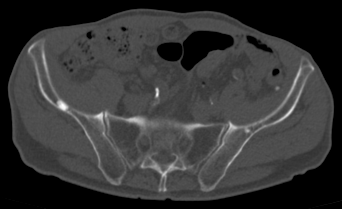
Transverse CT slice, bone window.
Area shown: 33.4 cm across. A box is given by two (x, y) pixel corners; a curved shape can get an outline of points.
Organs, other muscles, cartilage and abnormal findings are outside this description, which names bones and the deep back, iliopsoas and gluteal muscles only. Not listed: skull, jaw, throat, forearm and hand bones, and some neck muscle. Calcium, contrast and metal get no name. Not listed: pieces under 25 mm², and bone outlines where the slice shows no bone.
Pelvis.
Left ilium at outline (302, 56) (309, 59) (313, 71) (302, 87) (295, 108) (287, 117) (251, 135) (218, 183) (210, 191) (202, 191) (200, 169) (222, 141) (226, 124) (247, 124) (272, 112) (290, 89). Right ilium at outline (42, 38) (48, 72) (61, 97) (85, 112) (105, 112) (102, 116) (105, 135) (124, 164) (121, 164) (124, 174) (118, 185) (106, 180) (97, 166) (96, 152) (82, 125) (72, 115) (56, 108) (40, 91) (28, 47). Sacrum: (105, 113)-(224, 186). Left deep back muscles: (170, 175)-(193, 191). The right deep back muscles are at (128, 170)-(156, 188). Left gluteus maximus at (225, 167)-(270, 185). The right gluteus maximus is at (57, 156)-(98, 178). The left gluteus medius is at outline (317, 92) (324, 96) (326, 114) (315, 141) (306, 148) (250, 166) (234, 165) (251, 142) (271, 133) (286, 132) (298, 124) (307, 114). Right gluteus medius at (16, 87)-(92, 157). Left gluteus minimus: outline (310, 82) (313, 87) (312, 97) (298, 120) (279, 131) (263, 132) (267, 127) (287, 118) (296, 109) (303, 90). The right gluteus minimus is at outline (28, 64) (32, 67) (39, 92) (56, 111) (43, 108) (34, 95) (26, 74) (26, 65). Left iliopsoas at (219, 69)-(295, 121). The right iliopsoas is at (51, 62)-(121, 109).